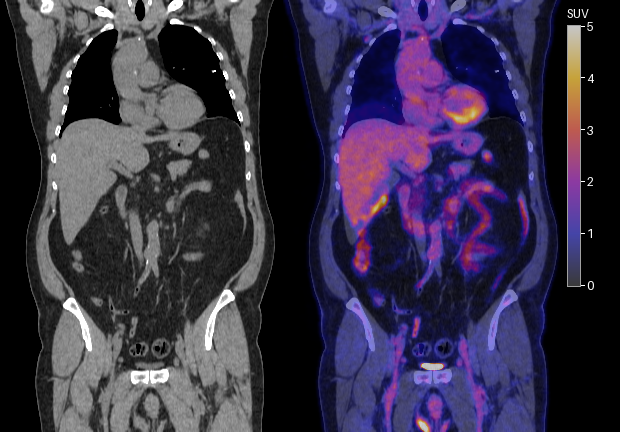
PET/CT with FDG, coronal reformat; CT on the left, PET fused with CT on the right.
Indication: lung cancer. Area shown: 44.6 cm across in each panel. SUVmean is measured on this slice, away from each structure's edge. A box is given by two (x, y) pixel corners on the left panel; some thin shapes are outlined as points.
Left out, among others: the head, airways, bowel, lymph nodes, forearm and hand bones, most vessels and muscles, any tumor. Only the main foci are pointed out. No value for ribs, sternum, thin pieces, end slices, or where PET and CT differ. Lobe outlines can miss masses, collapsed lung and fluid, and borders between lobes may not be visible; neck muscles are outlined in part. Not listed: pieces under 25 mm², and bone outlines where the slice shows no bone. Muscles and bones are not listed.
The plane lies in the middle of the trunk.
On this slice:
- Bladder: (136, 362)-(162, 368); peak above the display maximum of SUV 5
- Liver: (57, 119)-(178, 244); mean SUV 2.2 outside the focus
- Lower lobe of the left lung: (234, 117)-(238, 123)
- Lower lobe of the right lung: (59, 122)-(69, 135) and (101, 117)-(117, 123)
- Middle lobe of the right lung: (64, 87)-(119, 121); mean SUV 0.9, below the liver
- Upper lobe of the left lung: (158, 24)-(237, 118); mean SUV 0.5, well below the liver
- Upper lobe of the right lung: (68, 30)-(116, 93); mean SUV 0.5, well below the liver
- Pancreas: (167, 159)-(190, 176); mean SUV 1.4, below the liver
- Stomach with its contents: (168, 131)-(200, 155); mean SUV 1.6, below the liver
- Left lobe of the thyroid: (140, 14)-(152, 29); mean SUV 1.2, below the liver
- Right lobe of the thyroid: (126, 10)-(139, 25)
- Heart muscle: outline (173, 84) (182, 84) (190, 87) (197, 94) (203, 105) (203, 113) (199, 120) (189, 127) (168, 128) (162, 125) (159, 120) (159, 117) (161, 117) (170, 124) (183, 124) (189, 121) (197, 111) (194, 101) (187, 93) (177, 90) (165, 95) (166, 87); mean SUV 2.0, similar to the liver
- Right atrium: (118, 101)-(155, 128); mean SUV 1.7, below the liver
- Left ventricle: (157, 91)-(196, 123); mean SUV 2.8, above the liver
- Aorta: (114, 40)-(153, 107) and (144, 220)-(159, 261); mean SUV 2.0, similar to the liver
- Left common iliac artery: (151, 262)-(157, 277)
- Left external iliac artery: (177, 334)-(182, 345)
- Right common iliac artery: (138, 262)-(150, 284); mean SUV 1.3, below the liver
- Right external iliac artery: (112, 331)-(119, 344)
- Left external iliac or femoral vein: (175, 341)-(186, 372); mean SUV 1.8, below the liver
- Right external iliac or femoral vein: (111, 339)-(120, 379)
- IVC: (129, 212)-(142, 263) and (132, 126)-(144, 134)
- Portal or splenic vein: (108, 163)-(131, 177) and (170, 175)-(175, 181)
- Pulmonary artery: (136, 61)-(157, 86); mean SUV 2.0, similar to the liver
There is a focus of increased uptake in the region below the hip bones, near the midline (peak above the display maximum of SUV 5), at (135, 422)-(144, 431). There is a focus of increased uptake in the liver (SUV up to 4.5 here), at (90, 205)-(95, 211).
Further areas of uptake in the abdomen or pelvis: (97, 196)-(102, 204); peak above the display maximum of SUV 5.